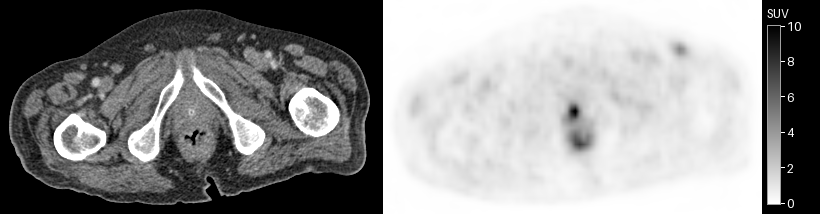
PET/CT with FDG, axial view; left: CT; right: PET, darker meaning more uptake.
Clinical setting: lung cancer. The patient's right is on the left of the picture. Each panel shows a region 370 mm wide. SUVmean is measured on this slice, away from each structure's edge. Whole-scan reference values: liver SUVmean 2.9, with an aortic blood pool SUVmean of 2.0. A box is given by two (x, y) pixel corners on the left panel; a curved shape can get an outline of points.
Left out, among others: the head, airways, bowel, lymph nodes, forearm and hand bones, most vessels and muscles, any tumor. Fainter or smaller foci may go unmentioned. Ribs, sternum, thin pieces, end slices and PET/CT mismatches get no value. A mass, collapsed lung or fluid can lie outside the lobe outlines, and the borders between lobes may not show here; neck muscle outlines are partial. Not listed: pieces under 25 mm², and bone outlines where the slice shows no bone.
Pelvic level.
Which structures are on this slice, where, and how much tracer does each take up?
Left gluteus maximus (242, 142)-(346, 175): SUVmean 0.9. The right gluteus maximus is at (71, 165)-(169, 190), SUVmean 1.0. Left iliopsoas: (285, 74)-(301, 92). Left ischium and pubic bone outline (193, 67) (218, 87) (234, 113) (263, 131) (263, 141) (253, 152) (244, 153) (237, 149) (227, 118) (194, 81): SUVmean 1.1. Right ischium and pubic bone outline (177, 70) (181, 73) (181, 84) (159, 122) (158, 152) (150, 160) (140, 160) (131, 152) (128, 139) (153, 118) (160, 94) (171, 83): SUVmean 1.2. Left femur, (289, 87)-(339, 137), SUVmean 0.7. Right femur (54, 114)-(105, 161): SUVmean 0.9.
Further areas of uptake in the abdomen or pelvis: (187, 130)-(206, 150) and (184, 104)-(197, 122); brightest of these: peak above SUV 10, the top of the scale.